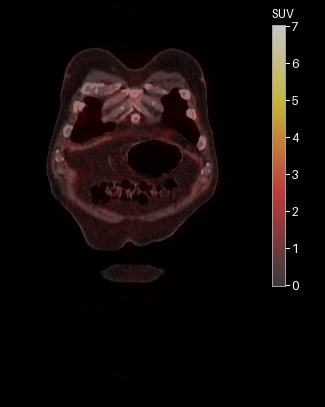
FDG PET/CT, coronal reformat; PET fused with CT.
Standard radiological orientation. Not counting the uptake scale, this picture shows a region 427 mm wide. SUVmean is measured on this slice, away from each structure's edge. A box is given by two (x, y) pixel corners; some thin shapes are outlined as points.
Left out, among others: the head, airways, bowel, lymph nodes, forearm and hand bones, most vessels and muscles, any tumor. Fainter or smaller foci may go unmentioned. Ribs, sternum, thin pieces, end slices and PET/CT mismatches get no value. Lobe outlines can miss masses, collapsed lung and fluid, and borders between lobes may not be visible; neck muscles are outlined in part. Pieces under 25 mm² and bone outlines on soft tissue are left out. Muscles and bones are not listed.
The plane lies in the front part of the trunk.
Right lower lobe: (70, 118)-(81, 142). Right middle lobe at (79, 98)-(113, 140). The left upper lobe is at (161, 90)-(198, 143), SUVmean 0.3. The stomach is at (126, 141)-(181, 173), SUVmean 0.2.